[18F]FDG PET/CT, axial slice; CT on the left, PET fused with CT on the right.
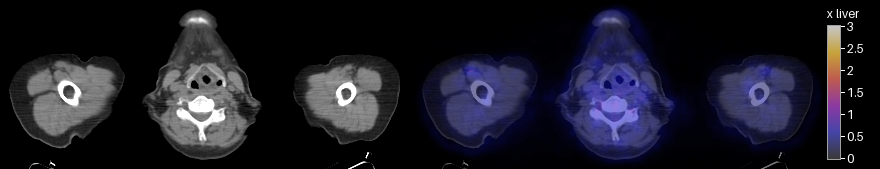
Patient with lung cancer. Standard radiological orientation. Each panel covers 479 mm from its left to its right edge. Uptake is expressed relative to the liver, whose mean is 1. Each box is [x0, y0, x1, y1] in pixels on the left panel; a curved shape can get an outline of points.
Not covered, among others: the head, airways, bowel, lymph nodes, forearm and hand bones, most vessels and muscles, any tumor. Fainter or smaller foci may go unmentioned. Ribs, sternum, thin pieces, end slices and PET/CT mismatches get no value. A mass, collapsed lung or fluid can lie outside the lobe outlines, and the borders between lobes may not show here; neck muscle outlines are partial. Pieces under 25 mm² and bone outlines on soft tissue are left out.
Level of the middle cervical spine.
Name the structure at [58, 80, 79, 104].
Right humerus, mean uptake 0.3 times the liver's.
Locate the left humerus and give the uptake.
At [337, 81, 356, 104]; mean uptake 0.3 times the liver's.
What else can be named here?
Right deep back muscles (part): [181, 129, 190, 137]
Left deep back muscles (part): [208, 127, 224, 141]
Cervical vertebrae (parts of two levels): [177, 96, 213, 111] and outline 222,108 224,118 209,123 203,129 205,138 203,140 199,138 198,126 177,112 182,109 195,120 203,122 211,116 213,111 and [177, 113, 185, 118]